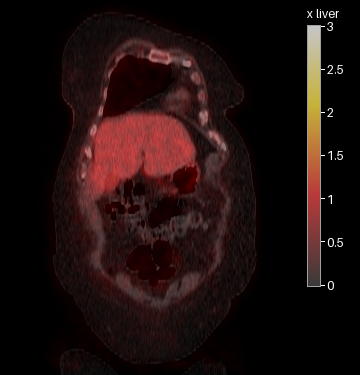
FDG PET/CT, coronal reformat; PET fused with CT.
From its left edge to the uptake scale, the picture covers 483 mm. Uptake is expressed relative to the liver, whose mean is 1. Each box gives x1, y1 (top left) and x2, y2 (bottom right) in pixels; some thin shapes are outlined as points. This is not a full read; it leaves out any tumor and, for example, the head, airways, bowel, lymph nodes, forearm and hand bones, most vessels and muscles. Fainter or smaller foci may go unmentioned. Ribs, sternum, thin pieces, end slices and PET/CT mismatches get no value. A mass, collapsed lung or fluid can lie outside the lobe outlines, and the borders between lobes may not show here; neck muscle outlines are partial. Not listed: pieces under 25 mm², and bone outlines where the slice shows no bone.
The plane lies in the front part of the trunk.
[{"structure": "gallbladder", "location": "x1=104 y1=175 x2=118 y2=196", "uptake": "about 1.0 x liver"}, {"structure": "liver", "location": "x1=90 y1=112 x2=195 y2=199", "uptake": "here 0.9 times the whole liver's mean"}, {"structure": "middle lobe of the right lung", "location": "x1=104 y1=81 x2=167 y2=115", "uptake": "about 0.2 x liver"}, {"structure": "upper lobe of the right lung", "location": "x1=111 y1=56 x2=170 y2=83", "uptake": "about 0.2 x liver"}, {"structure": "stomach with its contents", "location": "x1=171 y1=162 x2=200 y2=190", "uptake": "about 0.4 x liver"}, {"structure": "right ventricle", "location": "x1=173 y1=91 x2=186 y2=102"}, {"structure": "sternum", "location": "x1=149 y1=50 x2=170 y2=61"}, {"structure": "right ribs", "location": "x1=108 y1=72 x2=110 y2=77 and x1=104 y1=87 x2=106 y2=99 and x1=99 y1=106 x2=102 y2=115 and x1=91 y1=125 x2=95 y2=133 and x1=85 y1=147 x2=90 y2=155"}, {"structure": "left ribs", "location": "x1=201 y1=112 x2=206 y2=124 and x1=210 y1=131 x2=216 y2=136"}]